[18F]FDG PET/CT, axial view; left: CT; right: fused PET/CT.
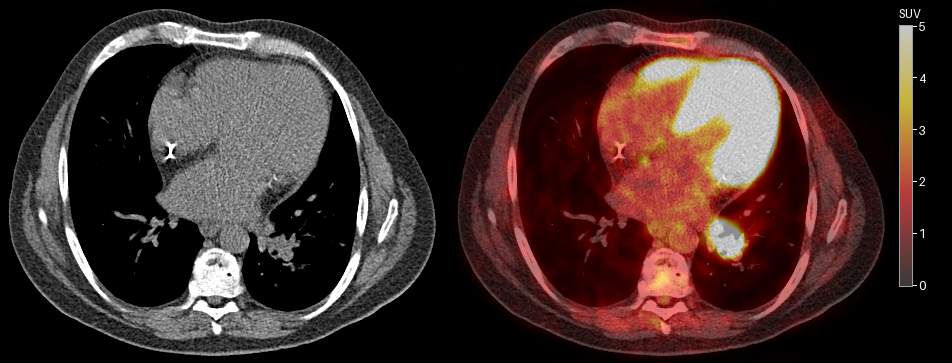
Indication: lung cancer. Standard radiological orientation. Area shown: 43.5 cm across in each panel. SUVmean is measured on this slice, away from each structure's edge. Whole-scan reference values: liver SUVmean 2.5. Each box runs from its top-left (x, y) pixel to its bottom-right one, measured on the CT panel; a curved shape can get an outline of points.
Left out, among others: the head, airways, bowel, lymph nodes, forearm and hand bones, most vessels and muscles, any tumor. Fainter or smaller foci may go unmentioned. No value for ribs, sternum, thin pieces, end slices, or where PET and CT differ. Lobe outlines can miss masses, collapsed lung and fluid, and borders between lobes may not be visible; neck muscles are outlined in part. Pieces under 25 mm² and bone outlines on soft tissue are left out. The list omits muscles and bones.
The slice passes through the chest.
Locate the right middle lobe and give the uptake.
At (68, 45) to (192, 193); SUVmean 0.5, well below the liver.
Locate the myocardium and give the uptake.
Outline (293, 69) (311, 74) (323, 91) (329, 114) (328, 133) (317, 161) (309, 170) (300, 176) (278, 181) (273, 174) (301, 157) (315, 134) (318, 111) (310, 92) (300, 84) (285, 85) (257, 121) (228, 131) (225, 128) (262, 86); above SUV 5, the top of the scale.
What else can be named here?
Left lower lobe: (242, 234) to (351, 310); SUVmean 0.5, well below the liver
Left atrium: (172, 152) to (268, 217); SUVmean 2.0, below the liver
Right atrium: (149, 85) to (217, 157); SUVmean 2.1, below the liver
Right ventricle: (190, 60) to (292, 131); SUVmean 4.8, above the liver
Left ventricle: (227, 85) to (317, 173); above SUV 5, the top of the scale
Left upper lobe: (272, 94) to (358, 245); SUVmean 0.8, well below the liver
Aorta: (219, 225) to (249, 253); SUVmean 2.2, similar to the liver
Right lower lobe: (70, 183) to (203, 305); SUVmean 0.7, well below the liver
A focus of increased uptake lies in the chest, left of the midline, next to the left upper lobe, at (259, 219) to (295, 258); peak above SUV 5, the top of the scale.